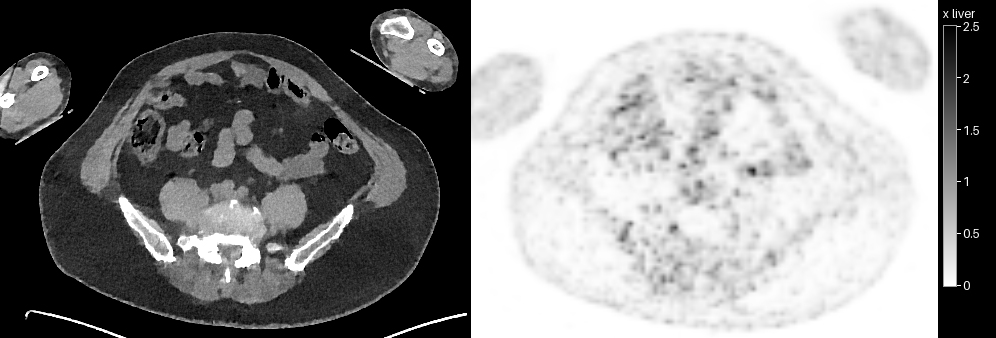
FDG PET/CT, axial view; left: CT; right: PET, darker meaning more uptake.
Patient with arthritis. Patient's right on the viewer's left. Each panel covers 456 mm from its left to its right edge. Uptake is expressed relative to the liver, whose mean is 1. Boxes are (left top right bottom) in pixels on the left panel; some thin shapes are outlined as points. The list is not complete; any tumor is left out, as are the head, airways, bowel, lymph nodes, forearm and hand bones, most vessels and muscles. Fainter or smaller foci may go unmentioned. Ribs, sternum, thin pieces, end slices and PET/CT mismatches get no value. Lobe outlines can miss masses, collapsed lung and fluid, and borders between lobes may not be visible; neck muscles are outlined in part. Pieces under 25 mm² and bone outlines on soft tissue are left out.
Level of the iliac crests.
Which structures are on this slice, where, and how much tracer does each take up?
[{"structure": "left common iliac artery", "location": "(237 187 248 197)"}, {"structure": "right common iliac artery", "location": "(221 179 234 191)"}, {"structure": "left common iliac vein", "location": "(228 193 237 197)"}, {"structure": "right common iliac vein", "location": "(212 185 222 197)"}, {"structure": "left deep back muscles", "location": "(237 261 290 301)", "uptake": "mean uptake 0.4 times the liver's"}, {"structure": "right deep back muscles", "location": "(172 253 222 297)", "uptake": "mean uptake 0.6 times the liver's"}, {"structure": "left psoas", "location": "(261 185 303 229)", "uptake": "mean uptake 0.2 times the liver's"}, {"structure": "right psoas", "location": "(161 179 207 227)", "uptake": "mean uptake 0.2 times the liver's"}, {"structure": "right iliacus", "location": "(144 216 157 226)"}, {"structure": "left ilium", "location": "outline 348,204 352,204 354,211 338,237 319,248 303,269 290,271 285,265 290,255 331,226", "uptake": "mean uptake 0.5 times the liver's"}, {"structure": "right ilium", "location": "outline 120,195 152,229 162,233 171,246 174,262 156,260 140,233 127,223 118,202", "uptake": "mean uptake 0.5 times the liver's"}, {"structure": "sacrum", "location": "(178 237 195 249)"}, {"structure": "vertebrae (parts of two levels)", "location": "outline 213,233 248,238 260,252 260,260 255,262 251,254 242,254 244,246 234,243 216,242 215,251 207,249 203,256 199,256 195,246 187,249 184,245 193,240 201,243 and (267 243 281 251) and (204 253 220 263) and (235 257 252 266)"}]